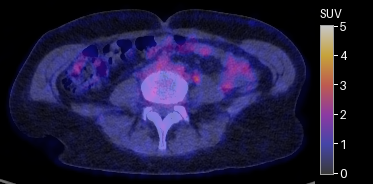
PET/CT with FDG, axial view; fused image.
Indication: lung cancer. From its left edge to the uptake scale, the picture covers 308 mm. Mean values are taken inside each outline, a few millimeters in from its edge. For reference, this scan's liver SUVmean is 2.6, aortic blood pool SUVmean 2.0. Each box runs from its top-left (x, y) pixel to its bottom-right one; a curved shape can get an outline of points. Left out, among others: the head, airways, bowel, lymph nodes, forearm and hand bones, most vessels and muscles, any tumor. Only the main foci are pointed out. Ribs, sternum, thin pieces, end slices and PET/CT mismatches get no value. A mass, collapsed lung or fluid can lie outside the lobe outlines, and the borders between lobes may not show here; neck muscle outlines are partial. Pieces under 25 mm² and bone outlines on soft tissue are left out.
Abdominal level.
The left common iliac artery is at (175, 62) to (184, 70). Right common iliac artery at (158, 55) to (168, 64). Left common iliac vein: (160, 65) to (175, 69). The right common iliac vein is at (143, 63) to (156, 73). The left deep back muscles are at (169, 122) to (223, 153), SUVmean 0.7. Right deep back muscles, (102, 119) to (156, 153), SUVmean 0.7. The left psoas is at (194, 75) to (221, 102), SUVmean 0.8. Right psoas, (111, 78) to (138, 106), SUVmean 0.8. The vertebrae (parts of two levels) are at (141, 71) to (186, 103) and (175, 106) to (188, 120) and outline (150, 112) (157, 114) (161, 120) (173, 112) (180, 117) (167, 129) (165, 147) (162, 149) (159, 148) (158, 129) (147, 117).